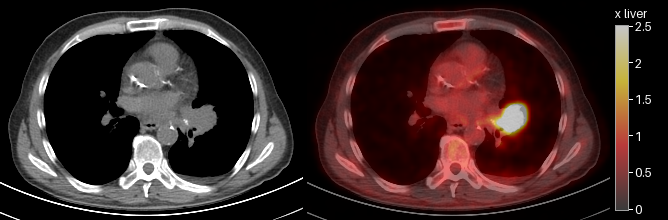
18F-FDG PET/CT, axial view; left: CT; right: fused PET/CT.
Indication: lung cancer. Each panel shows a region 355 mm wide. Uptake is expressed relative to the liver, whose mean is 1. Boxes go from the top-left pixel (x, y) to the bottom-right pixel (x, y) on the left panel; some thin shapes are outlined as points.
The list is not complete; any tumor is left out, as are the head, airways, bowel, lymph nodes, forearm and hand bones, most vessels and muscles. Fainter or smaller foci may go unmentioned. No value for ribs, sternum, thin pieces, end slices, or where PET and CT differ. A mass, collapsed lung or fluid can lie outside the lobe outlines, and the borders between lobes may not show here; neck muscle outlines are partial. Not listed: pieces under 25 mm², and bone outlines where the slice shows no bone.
Chest.
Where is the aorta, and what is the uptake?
At (132, 63) to (158, 86) and (156, 124) to (178, 145); mean uptake 0.8 times the liver's.
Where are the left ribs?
At (208, 31) to (228, 45) and (249, 74) to (256, 95) and (252, 115) to (258, 133) and (233, 149) to (249, 174) and outline (164, 159) (177, 177) (197, 186) (208, 187) (209, 190) (192, 191) (176, 185) (162, 168).
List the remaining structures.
Left deep back muscles: (150, 182) to (185, 200); mean uptake 0.4 times the liver's
Right deep back muscles: (112, 183) to (142, 200); mean uptake 0.3 times the liver's
Right middle lobe: (45, 47) to (122, 115); mean uptake 0.2 times the liver's
Left lower lobe: (169, 120) to (251, 182); mean uptake 0.3 times the liver's
Right ribs: (62, 36) to (80, 52) and (39, 75) to (47, 93) and (37, 112) to (44, 127) and (44, 141) to (55, 162) and (127, 160) to (134, 174) and (118, 176) to (125, 183) and (69, 179) to (100, 191)
Left scapula: (248, 143) to (273, 168)
Left atrium: (132, 93) to (173, 118); mean uptake 0.8 times the liver's
Junction of the right ventricular outflow tract and the main pulmonary artery: (152, 44) to (177, 74); mean uptake 0.7 times the liver's
Right lower lobe: (46, 111) to (137, 183) and (111, 110) to (118, 114); mean uptake 0.2 times the liver's
Right scapula: (29, 155) to (55, 175)
Vertebrae (parts of two levels): (121, 136) to (173, 188) and (144, 182) to (150, 196); mean uptake 1.0 times the liver's
Left upper lobe: (165, 31) to (252, 120); mean uptake 0.2 times the liver's
Right atrium: (124, 70) to (127, 76)
Right upper lobe: (73, 32) to (153, 64); mean uptake 0.2 times the liver's
Sternum: (127, 19) to (159, 31)
There is a focus of increased uptake in the left lung field, in or next to the left upper lobe (peak above 2.5 times the liver's mean, the top of the scale), at (184, 102) to (220, 135).